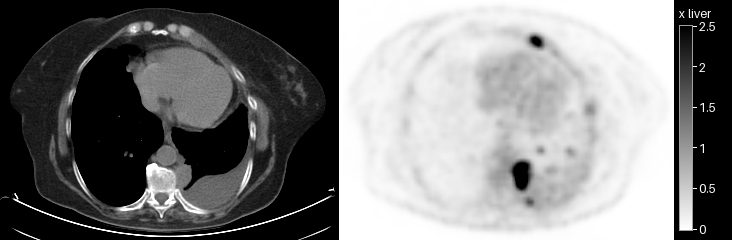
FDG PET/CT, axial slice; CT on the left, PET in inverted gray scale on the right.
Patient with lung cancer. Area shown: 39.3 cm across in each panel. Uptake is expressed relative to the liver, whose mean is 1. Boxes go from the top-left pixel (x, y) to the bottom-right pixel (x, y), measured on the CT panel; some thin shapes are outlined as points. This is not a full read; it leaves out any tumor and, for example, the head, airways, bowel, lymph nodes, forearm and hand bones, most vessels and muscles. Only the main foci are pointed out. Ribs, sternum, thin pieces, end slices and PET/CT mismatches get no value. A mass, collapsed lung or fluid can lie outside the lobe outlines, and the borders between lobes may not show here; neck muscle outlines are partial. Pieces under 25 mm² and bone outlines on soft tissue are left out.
Thoracic level.
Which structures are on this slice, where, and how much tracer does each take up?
[{"structure": "left lower lobe", "location": "(171, 112) to (247, 188)", "uptake": "mean uptake 0.4 times the liver's"}, {"structure": "right lower lobe", "location": "(72, 86) to (163, 206)", "uptake": "mean uptake 0.2 times the liver's"}, {"structure": "right middle lobe", "location": "(77, 46) to (133, 92)", "uptake": "mean uptake 0.2 times the liver's"}, {"structure": "left upper lobe", "location": "(237, 105) to (246, 122)"}, {"structure": "myocardium", "location": "outline (214, 66) (222, 68) (230, 78) (229, 101) (212, 123) (203, 127) (192, 126) (185, 119) (200, 120) (209, 116) (224, 96) (225, 80) (220, 73) (211, 72) (183, 89) (176, 99) (174, 90) (194, 72)"}, {"structure": "left atrium", "location": "(169, 102) to (184, 118)"}, {"structure": "right atrium", "location": "(132, 61) to (173, 111)", "uptake": "mean uptake 0.7 times the liver's"}, {"structure": "left ventricle", "location": "(177, 73) to (225, 119)", "uptake": "mean uptake 0.7 times the liver's"}, {"structure": "right ventricle", "location": "(154, 48) to (214, 89)", "uptake": "mean uptake 0.7 times the liver's"}, {"structure": "aorta", "location": "(156, 145) to (177, 165)", "uptake": "mean uptake 0.9 times the liver's"}, {"structure": "left deep back muscles", "location": "(165, 209) to (191, 221)", "uptake": "mean uptake 0.4 times the liver's"}, {"structure": "right deep back muscles", "location": "(134, 208) to (156, 218)"}, {"structure": "sternum", "location": "(154, 30) to (166, 33)"}, {"structure": "vertebrae (parts of two levels)", "location": "(147, 168) to (175, 204) and (153, 204) to (171, 216)"}, {"structure": "right ribs", "location": "(78, 53) to (93, 71) and (68, 90) to (74, 104) and (66, 121) to (70, 137) and (73, 163) to (90, 196) and (120, 190) to (149, 210)"}, {"structure": "left ribs", "location": "(234, 69) to (244, 82) and (248, 97) to (256, 110) and (250, 123) to (255, 139) and (237, 161) to (251, 194) and (175, 189) to (203, 213)"}]
There is a focus of increased uptake in the chest, left of the midline, next to the left lower lobe and the spine (peak above 2.5 times the liver's mean, the top of the scale), at (171, 160) to (192, 191). A focus of increased uptake lies in the chest, left of the midline, next to the right ventricle, at (190, 35) to (204, 47); peak above 2.5 times the liver's mean, the top of the scale. A focus of increased uptake lies in the chest, left of the midline, next to a left rib, at (187, 198) to (194, 204); peak uptake 1.7 times the liver's mean.